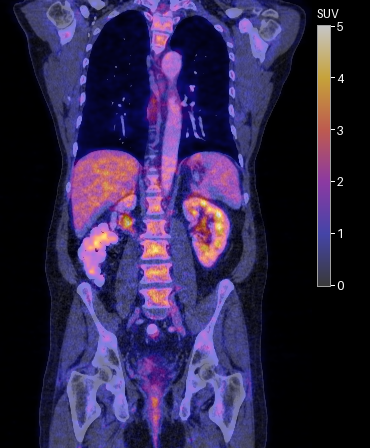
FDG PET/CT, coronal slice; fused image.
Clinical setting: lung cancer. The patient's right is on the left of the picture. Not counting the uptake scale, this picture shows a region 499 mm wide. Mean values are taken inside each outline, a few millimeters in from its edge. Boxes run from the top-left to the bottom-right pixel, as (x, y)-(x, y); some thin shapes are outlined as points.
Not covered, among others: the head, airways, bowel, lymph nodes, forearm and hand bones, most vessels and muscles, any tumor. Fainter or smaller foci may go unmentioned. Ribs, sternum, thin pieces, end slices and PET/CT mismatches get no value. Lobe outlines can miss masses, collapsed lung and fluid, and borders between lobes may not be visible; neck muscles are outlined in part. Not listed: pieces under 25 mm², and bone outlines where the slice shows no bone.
The plane lies in the back part of the trunk.
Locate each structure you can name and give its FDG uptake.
On this slice:
- Right adrenal gland: (131, 185)-(134, 192)
- Left kidney: (182, 198)-(229, 266); SUVmean about 3.1
- Right kidney: outline (132, 194) (135, 196) (134, 207) (131, 210) (126, 208) (117, 210) (115, 225) (110, 227) (110, 215) (115, 210) (115, 205) (122, 198); SUVmean about 2.4
- Liver: (71, 150)-(138, 237); SUVmean about 2.5
- Left lower lobe: (177, 78)-(237, 161); SUVmean about 0.6
- Right lower lobe: (75, 74)-(148, 163); SUVmean about 0.5
- Left upper lobe: (171, 16)-(228, 103); SUVmean about 0.4
- Right upper lobe: (86, 10)-(148, 97); SUVmean about 0.3
- Spleen: (190, 151)-(240, 208); SUVmean about 1.9
- Aorta: (161, 51)-(181, 193); SUVmean about 1.9
- Left iliac vein: (171, 303)-(182, 328)
- Left gluteus medius: (223, 292)-(246, 366); SUVmean about 0.6
- Right gluteus medius: (59, 296)-(84, 374); SUVmean about 0.6
- Left gluteus minimus: (213, 315)-(229, 368); SUVmean about 0.7
- Right gluteus minimus: outline (84, 310) (88, 312) (95, 325) (97, 343) (91, 360) (79, 368) (74, 368) (82, 358) (87, 345) (88, 332); SUVmean about 0.7
- Left iliopsoas: (171, 218)-(217, 331); SUVmean about 0.7
- Right iliopsoas: (94, 236)-(138, 330); SUVmean about 0.6
- Left ilium, acetabulum and ischium: outline (222, 279) (228, 279) (231, 282) (232, 289) (219, 308) (217, 317) (213, 322) (211, 339) (217, 364) (203, 371) (206, 381) (203, 387) (191, 395) (189, 415) (182, 419) (179, 414) (180, 403) (185, 396) (185, 380) (188, 376) (188, 367) (190, 366) (195, 339) (197, 333) (204, 328) (216, 308) (218, 286); SUVmean about 1.1
- Right ilium, acetabulum and ischium: outline (82, 282) (89, 284) (93, 310) (96, 316) (108, 331) (114, 333) (116, 339) (116, 351) (121, 367) (121, 375) (123, 376) (123, 394) (125, 395) (126, 409) (128, 410) (128, 417) (125, 421) (118, 419) (112, 409) (115, 395) (106, 386) (108, 373) (104, 369) (94, 366) (93, 360) (96, 354) (99, 333) (91, 313) (77, 292) (77, 286); SUVmean about 0.9
- Left clavicle: (226, 8)-(240, 17) and (253, 9)-(260, 15)
- Right clavicle: (90, 0)-(103, 9)
- Left femur: (199, 364)-(244, 441); SUVmean about 0.7
- Right femur: (67, 365)-(111, 442); SUVmean about 0.6
- Left humerus: (266, 34)-(277, 42) and (278, 28)-(280, 32)
- Right humerus: (46, 0)-(73, 28); SUVmean about 0.4
- Left scapula: (239, 8)-(279, 62); SUVmean about 1.2
- Right scapula: (58, 17)-(75, 44) and (80, 5)-(88, 17); SUVmean about 1.3
- Vertebrae (parts of 11 levels): (141, 0)-(158, 8) and (169, 0)-(187, 9) and (165, 12)-(170, 15) and (151, 14)-(171, 32) and (151, 31)-(168, 47) and (152, 46)-(162, 52) and (149, 166)-(155, 169) and (146, 175)-(160, 191) and (146, 196)-(162, 213) and (141, 219)-(170, 237) and (141, 240)-(168, 259) and (140, 263)-(170, 282) and (140, 288)-(170, 307); SUVmean about 2.8
- Right ribs: (134, 0)-(139, 2) and (108, 11)-(118, 17) and (144, 11)-(151, 19) and (94, 28)-(99, 33) and (86, 44)-(91, 50) and (83, 58)-(87, 66) and (80, 74)-(84, 84) and (80, 93)-(84, 105) and (77, 116)-(81, 124) and (73, 142)-(76, 155) and (65, 181)-(69, 190)
- Left ribs: (185, 2)-(195, 9) and (173, 16)-(178, 22) and (214, 25)-(221, 30) and (227, 42)-(231, 47) and (229, 52)-(232, 60) and (229, 70)-(234, 79) and (229, 87)-(234, 97) and (229, 104)-(234, 116) and (230, 125)-(235, 137) and (238, 153)-(242, 165) and (244, 193)-(248, 202)
Increased uptake in or close to the left kidney lies at (200, 201)-(204, 205), (216, 210)-(220, 217) and (216, 222)-(221, 231); highest among them: peak over SUV 5, where the scale ends. On PET there is increased uptake at (124, 216)-(129, 225), in or next to the right kidney (peak SUV 4.9 in this picture).